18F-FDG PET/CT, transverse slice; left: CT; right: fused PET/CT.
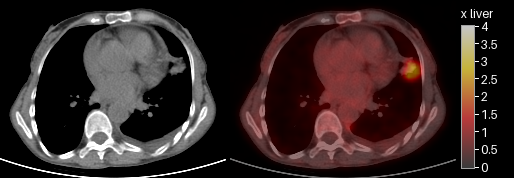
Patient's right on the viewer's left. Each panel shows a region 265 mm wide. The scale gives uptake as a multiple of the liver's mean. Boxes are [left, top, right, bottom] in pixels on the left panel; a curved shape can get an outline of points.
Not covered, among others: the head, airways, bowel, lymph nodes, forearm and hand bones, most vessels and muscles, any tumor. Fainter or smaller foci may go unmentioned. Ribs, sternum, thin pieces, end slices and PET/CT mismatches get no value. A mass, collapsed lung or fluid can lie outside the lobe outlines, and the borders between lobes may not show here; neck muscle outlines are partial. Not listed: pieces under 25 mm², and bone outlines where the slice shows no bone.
The slice passes through the chest.
| Structure | Location | Uptake |
|---|---|---|
| left lower lobe | [120, 87, 191, 141] | mean uptake 0.4 times the liver's |
| right lower lobe | [36, 84, 99, 152] | mean uptake 0.3 times the liver's |
| right middle lobe | [37, 25, 104, 95] | mean uptake 0.3 times the liver's |
| left upper lobe | [159, 28, 188, 61] and [152, 74, 190, 91] | - |
| left atrium | [95, 72, 139, 98] | mean uptake 0.8 times the liver's |
| right atrium | [82, 38, 100, 73] | mean uptake 0.7 times the liver's |
| right ventricle | [125, 32, 151, 57] | mean uptake 0.7 times the liver's |
| aorta | [101, 41, 128, 69] and [109, 103, 128, 123] | mean uptake 0.8 times the liver's |
| left deep back muscles | [105, 151, 137, 164] | - |
| right deep back muscles | [78, 152, 98, 165] | - |
| left scapula | [185, 107, 206, 137] | - |
| right scapula | [16, 112, 31, 138] | - |
| sternum | [105, 13, 131, 23] | - |
| vertebrae (parts of two levels) | outline 96,111 108,119 110,137 121,147 121,153 108,146 101,150 91,148 80,156 80,151 88,143 100,146 109,138 101,130 90,137 86,135 87,118 and [98, 151, 103, 157] | mean uptake 0.8 times the liver's |
| right ribs | [38, 54, 46, 74] and [31, 90, 35, 100] and [30, 106, 34, 118] and [32, 121, 37, 135] and [41, 144, 50, 156] and [60, 149, 78, 157] | - |
| left ribs | [183, 42, 193, 82] and [190, 100, 194, 115] and [182, 119, 189, 129] and [174, 131, 180, 143] and [152, 141, 170, 155] and [121, 142, 142, 152] | - |
Focal uptake in the chest, left of the midline, next to the left upper lobe and a left rib, at [174, 61, 190, 79]: peak uptake 2.6 times the liver's mean.